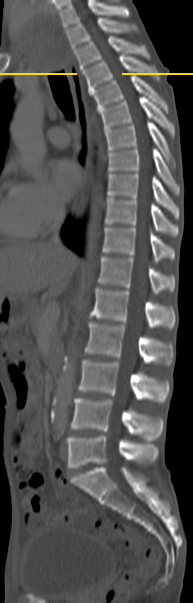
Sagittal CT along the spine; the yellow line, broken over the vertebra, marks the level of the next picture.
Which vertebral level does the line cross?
The line crosses the T4 vertebral body.
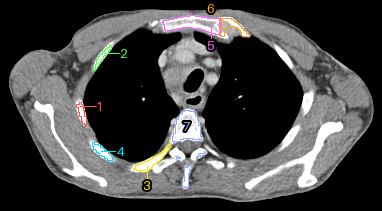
CT, axial slice, soft-tissue window.
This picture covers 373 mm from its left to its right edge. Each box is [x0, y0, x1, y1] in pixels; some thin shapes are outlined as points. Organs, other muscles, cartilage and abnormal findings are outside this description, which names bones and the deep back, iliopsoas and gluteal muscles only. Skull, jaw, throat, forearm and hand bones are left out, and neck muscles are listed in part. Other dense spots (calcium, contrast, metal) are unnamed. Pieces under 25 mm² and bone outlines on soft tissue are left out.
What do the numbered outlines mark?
1: right 3rd rib
2: right 2nd rib
3: right 5th rib
4: right 4th rib
5: sternum
6: left 1st rib
7: T4 vertebra
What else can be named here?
Part of T5: [153, 159, 174, 172] and [170, 148, 183, 158] and [210, 161, 223, 167] and [192, 148, 205, 156]
Left 2nd rib: [276, 47, 292, 67]
Left 3rd rib: [303, 93, 312, 113]
Left 4th rib: [279, 127, 298, 150]
Left scapula: outline 329,121 339,121 342,127 329,134 323,142 311,167 315,182 300,186 298,179 302,166 295,164 285,168 285,173 272,173 251,188 247,187 252,179 306,154 313,147 320,127
Right scapula: outline 36,102 52,107 57,136 85,169 104,178 104,185 88,176 74,175 65,170 72,167 71,159 53,134 49,117 35,107
Left deep back muscles: [192, 164, 220, 184]
Right deep back muscles: [155, 164, 181, 184]